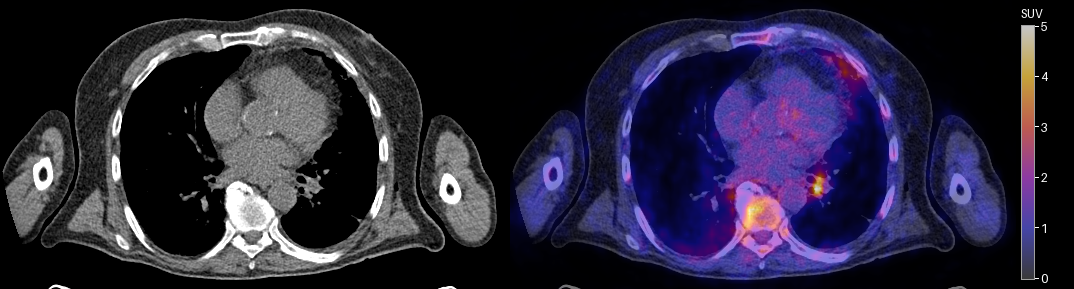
PET/CT with FDG, transverse slice; left: CT; right: fused PET/CT.
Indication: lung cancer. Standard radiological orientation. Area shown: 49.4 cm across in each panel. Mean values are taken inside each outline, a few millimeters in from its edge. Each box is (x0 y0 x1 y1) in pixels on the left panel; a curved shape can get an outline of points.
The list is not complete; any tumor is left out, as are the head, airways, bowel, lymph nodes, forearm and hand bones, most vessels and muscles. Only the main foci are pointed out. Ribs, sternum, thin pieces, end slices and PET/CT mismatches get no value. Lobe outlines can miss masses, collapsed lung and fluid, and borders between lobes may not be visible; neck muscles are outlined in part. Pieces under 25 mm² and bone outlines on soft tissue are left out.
Chest.
Anatomy and uptake:
- Left lower lobe: (281 188 359 247); SUVmean 0.5
- Right lower lobe: (124 162 223 255); SUVmean 0.8
- Right middle lobe: (121 45 248 177); SUVmean 0.4
- Left upper lobe: (301 56 377 218); SUVmean 0.6
- Myocardium: (277 88 328 149); SUVmean 1.4
- Left atrium: (226 138 288 177); SUVmean 1.5
- Right atrium: (203 85 239 141); SUVmean 1.3
- Left ventricle: (291 105 314 132) and (272 115 283 132)
- Right ventricle: (246 65 307 106); SUVmean 1.2
- Aorta: (268 181 296 211) and (241 107 265 134); SUVmean 1.5
- Left deep back muscles: (258 250 296 268); SUVmean 1.0
- Right deep back muscles: (215 249 247 268); SUVmean 1.4
- Left humerus: (440 173 460 203); SUVmean 0.8
- Right humerus: (33 157 52 190); SUVmean 1.2
- Right scapula: (116 235 128 248)
- Sternum: (220 30 259 46)
- Vertebrae (parts of three levels): (228 182 251 231) and (261 201 273 215) and (260 233 271 243) and (234 236 243 243) and (232 242 267 257) and (249 261 254 268)
- Right ribs: (132 58 157 89) and (112 110 120 137) and (112 156 119 181) and (126 207 153 251) and (202 222 234 259)
- Left ribs: (335 53 356 75) and (369 95 379 117) and (380 138 387 161) and (371 187 384 218) and outline 276,220 278,232 295,247 318,255 337,253 336,257 330,261 315,261 286,252 270,234
A focus of increased uptake lies in the chest, left of the midline, next to the left upper lobe and the left lower lobe, at (301 173 313 195); peak above SUV 5, the top of the scale.